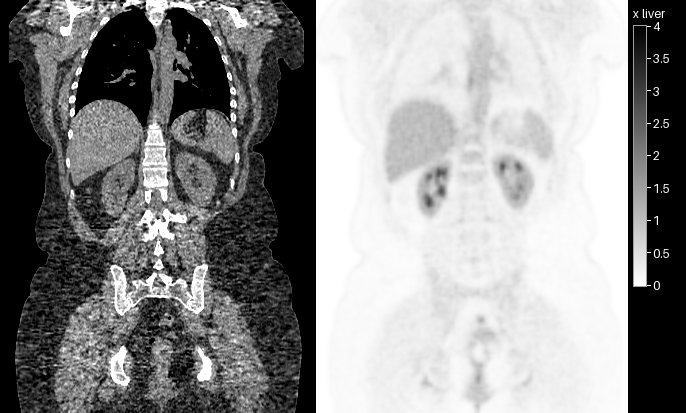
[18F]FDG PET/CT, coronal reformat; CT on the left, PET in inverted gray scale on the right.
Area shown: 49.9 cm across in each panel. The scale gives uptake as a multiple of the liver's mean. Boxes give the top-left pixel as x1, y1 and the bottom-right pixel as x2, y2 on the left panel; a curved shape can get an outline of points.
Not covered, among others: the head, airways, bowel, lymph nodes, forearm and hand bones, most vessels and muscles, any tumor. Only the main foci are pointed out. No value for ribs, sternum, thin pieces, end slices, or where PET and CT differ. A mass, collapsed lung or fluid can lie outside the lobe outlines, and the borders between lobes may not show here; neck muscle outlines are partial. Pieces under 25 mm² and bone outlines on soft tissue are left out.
The plane lies in the back part of the trunk.
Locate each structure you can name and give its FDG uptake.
[{"structure": "right adrenal gland", "location": "x1=135 y1=146 x2=139 y2=153"}, {"structure": "left kidney", "location": "x1=175 y1=154 x2=216 y2=207", "uptake": "mean uptake 1.3 times the liver's"}, {"structure": "right kidney", "location": "x1=101 y1=160 x2=134 y2=217", "uptake": "mean uptake 1.5 times the liver's"}, {"structure": "liver", "location": "x1=69 y1=101 x2=140 y2=186", "uptake": "mean uptake on this slice 1.0 times the whole liver's mean"}, {"structure": "left lower lobe", "location": "x1=170 y1=72 x2=229 y2=123", "uptake": "mean uptake 0.2 times the liver's"}, {"structure": "right lower lobe", "location": "x1=75 y1=54 x2=151 y2=126", "uptake": "mean uptake 0.3 times the liver's"}, {"structure": "left upper lobe", "location": "x1=168 y1=10 x2=224 y2=74", "uptake": "mean uptake 0.3 times the liver's"}, {"structure": "right upper lobe", "location": "x1=88 y1=10 x2=154 y2=59", "uptake": "mean uptake 0.2 times the liver's"}, {"structure": "spleen", "location": "x1=199 y1=111 x2=235 y2=164 and x1=172 y1=111 x2=195 y2=145", "uptake": "mean uptake 0.8 times the liver's"}, {"structure": "aorta", "location": "x1=158 y1=37 x2=176 y2=126", "uptake": "mean uptake 0.9 times the liver's"}, {"structure": "pulmonary artery", "location": "x1=175 y1=51 x2=190 y2=65"}, {"structure": "left deep back muscles", "location": "x1=164 y1=218 x2=203 y2=268", "uptake": "mean uptake 0.2 times the liver's"}, {"structure": "right deep back muscles", "location": "x1=115 y1=230 x2=152 y2=274", "uptake": "mean uptake 0.2 times the liver's"}, {"structure": "left gluteus maximus", "location": "x1=209 y1=291 x2=260 y2=411", "uptake": "mean uptake 0.3 times the liver's"}, {"structure": "right gluteus maximus", "location": "x1=59 y1=293 x2=105 y2=412", "uptake": "mean uptake 0.3 times the liver's"}, {"structure": "left gluteus medius", "location": "x1=204 y1=275 x2=215 y2=302", "uptake": "mean uptake 0.2 times the liver's"}, {"structure": "right gluteus medius", "location": "x1=101 y1=274 x2=114 y2=317", "uptake": "mean uptake 0.3 times the liver's"}, {"structure": "left psoas", "location": "x1=169 y1=179 x2=176 y2=201"}, {"structure": "right psoas", "location": "x1=131 y1=179 x2=142 y2=210"}, {"structure": "left ilium", "location": "x1=188 y1=264 x2=206 y2=312", "uptake": "mean uptake 0.5 times the liver's"}, {"structure": "left ischium", "location": "x1=196 y1=347 x2=211 y2=380", "uptake": "mean uptake 0.3 times the liver's"}, {"structure": "right ilium", "location": "x1=110 y1=265 x2=130 y2=315", "uptake": "mean uptake 0.5 times the liver's"}, {"structure": "right hip bone", "location": "x1=110 y1=346 x2=128 y2=386", "uptake": "mean uptake 0.4 times the liver's"}, {"structure": "sacrum", "location": "x1=127 y1=272 x2=190 y2=307", "uptake": "mean uptake 0.5 times the liver's"}, {"structure": "left scapula", "location": "x1=221 y1=3 x2=245 y2=28", "uptake": "mean uptake 0.5 times the liver's"}, {"structure": "right scapula", "location": "outline 65,0 69,0 80,7 91,6 73,18 69,33 67,36 62,36 60,26 66,26 70,20", "uptake": "mean uptake 0.4 times the liver's"}, {"structure": "vertebrae (parts of 10 levels)", "location": "x1=145 y1=0 x2=166 y2=14 and x1=149 y1=15 x2=162 y2=24 and x1=148 y1=119 x2=158 y2=128 and x1=144 y1=130 x2=164 y2=144 and x1=143 y1=148 x2=166 y2=164 and x1=143 y1=168 x2=167 y2=186 and x1=160 y1=189 x2=166 y2=201 and x1=145 y1=190 x2=149 y2=203 and outline 164,209 167,209 173,215 184,215 184,222 169,220 166,224 168,236 161,236 157,229 156,235 153,238 149,238 149,230 150,227 155,225 155,220 159,220 162,226 166,222 and x1=141 y1=211 x2=149 y2=225 and x1=150 y1=214 x2=152 y2=219 and x1=169 y1=233 x2=173 y2=239 and x1=143 y1=234 x2=147 y2=241 and x1=154 y1=242 x2=162 y2=255 and x1=154 y1=259 x2=161 y2=268", "uptake": "mean uptake 0.6 times the liver's"}, {"structure": "right ribs", "location": "x1=124 y1=0 x2=139 y2=5 and x1=100 y1=18 x2=109 y2=24 and x1=90 y1=31 x2=96 y2=39 and x1=82 y1=48 x2=87 y2=58 and x1=76 y1=67 x2=81 y2=74 and x1=72 y1=82 x2=76 y2=88 and x1=69 y1=95 x2=74 y2=102 and x1=70 y1=108 x2=74 y2=116 and x1=68 y1=129 x2=71 y2=138 and x1=66 y1=158 x2=69 y2=166 and x1=70 y1=190 x2=73 y2=198"}, {"structure": "left ribs", "location": "x1=168 y1=1 x2=193 y2=9 and x1=204 y1=19 x2=210 y2=24 and x1=214 y1=37 x2=220 y2=44 and x1=221 y1=56 x2=227 y2=62 and x1=227 y1=72 x2=231 y2=80 and x1=230 y1=86 x2=234 y2=94 and x1=230 y1=100 x2=235 y2=107 and x1=230 y1=113 x2=234 y2=121 and x1=232 y1=129 x2=235 y2=135 and x1=235 y1=152 x2=238 y2=162 and x1=230 y1=180 x2=232 y2=186"}]
Increased uptake in or close to the left kidney lies at x1=183 y1=163 x2=188 y2=169 and x1=200 y1=164 x2=204 y2=169; highest among them: peak uptake 2.6 times the liver's mean. Increased uptake in or close to the right kidney lies at x1=108 y1=195 x2=115 y2=205, x1=119 y1=168 x2=129 y2=176 and x1=122 y1=186 x2=127 y2=194; brightest of these: peak uptake 2.8 times the liver's mean.